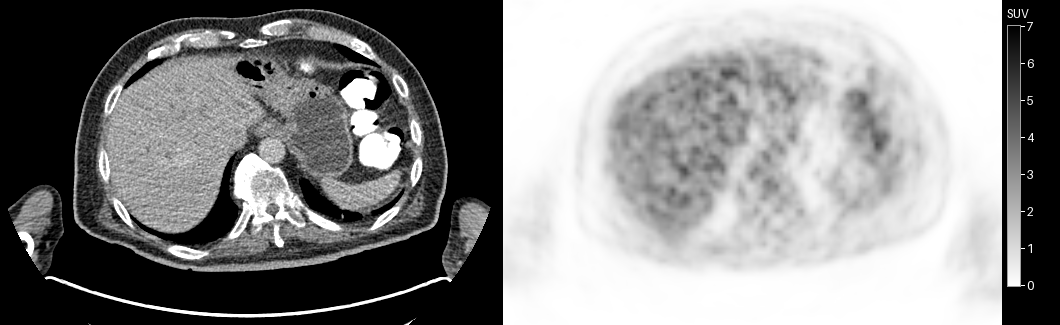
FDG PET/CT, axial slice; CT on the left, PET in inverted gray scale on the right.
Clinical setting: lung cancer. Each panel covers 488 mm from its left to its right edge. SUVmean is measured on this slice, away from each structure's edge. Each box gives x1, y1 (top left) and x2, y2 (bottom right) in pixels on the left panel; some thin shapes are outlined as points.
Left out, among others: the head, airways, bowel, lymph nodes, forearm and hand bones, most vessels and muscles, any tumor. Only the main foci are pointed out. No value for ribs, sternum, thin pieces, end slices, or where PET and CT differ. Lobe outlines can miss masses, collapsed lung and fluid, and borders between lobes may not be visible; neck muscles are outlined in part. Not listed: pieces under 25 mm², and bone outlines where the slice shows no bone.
Level of the lung bases and upper abdomen.
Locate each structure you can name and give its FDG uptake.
Liver x1=107 y1=57 x2=263 y2=233: SUVmean about 2.8. The left lower lobe is at outline 302,181 307,181 313,191 328,203 361,217 347,220 313,208 305,199 and x1=378 y1=201 x2=395 y2=211. The right lower lobe is at outline 230,161 227,191 236,206 236,216 226,233 203,243 177,242 153,233 173,237 200,226 219,199 225,169, SUVmean about 0.6, well below the liver. Right middle lobe at x1=128 y1=61 x2=156 y2=82. Left upper lobe: x1=338 y1=46 x2=366 y2=60. The spleen is at x1=321 y1=170 x2=401 y2=211, SUVmean about 1.9, below the liver. Stomach, x1=233 y1=57 x2=353 y2=177, SUVmean about 1.6; within 1 cm of its outline or inside it: peak SUV 4.8 in this picture. Aorta, x1=259 y1=138 x2=284 y2=162, SUVmean about 2.5, similar to the liver. Inferior vena cava: x1=231 y1=141 x2=240 y2=146. Left deep back muscles, x1=282 y1=224 x2=327 y2=242, SUVmean about 0.9. Right deep back muscles x1=231 y1=227 x2=272 y2=251: SUVmean about 1.2. The right humerus is at x1=19 y1=231 x2=33 y2=252. The vertebrae (parts of two levels) are at x1=236 y1=155 x2=304 y2=233 and x1=274 y1=227 x2=283 y2=246, SUVmean about 2.2. Right ribs: x1=105 y1=86 x2=121 y2=111 and x1=99 y1=150 x2=109 y2=179 and x1=114 y1=198 x2=130 y2=225 and x1=228 y1=205 x2=251 y2=237 and x1=168 y1=246 x2=206 y2=257. The left ribs are at x1=354 y1=40 x2=372 y2=57 and x1=393 y1=75 x2=406 y2=96 and x1=411 y1=120 x2=420 y2=142 and x1=411 y1=158 x2=421 y2=185 and x1=294 y1=197 x2=300 y2=208 and x1=371 y1=207 x2=398 y2=228 and x1=307 y1=211 x2=340 y2=229.
There is a focus of increased uptake in the lower chest or upper abdomen, left of the midline (peak SUV 4.9 in this picture), at x1=372 y1=135 x2=378 y2=148.